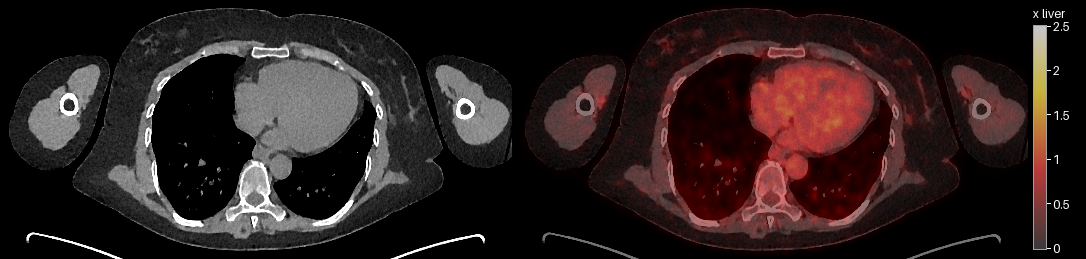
18F-FDG PET/CT, axial slice; CT on the left, PET fused with CT on the right.
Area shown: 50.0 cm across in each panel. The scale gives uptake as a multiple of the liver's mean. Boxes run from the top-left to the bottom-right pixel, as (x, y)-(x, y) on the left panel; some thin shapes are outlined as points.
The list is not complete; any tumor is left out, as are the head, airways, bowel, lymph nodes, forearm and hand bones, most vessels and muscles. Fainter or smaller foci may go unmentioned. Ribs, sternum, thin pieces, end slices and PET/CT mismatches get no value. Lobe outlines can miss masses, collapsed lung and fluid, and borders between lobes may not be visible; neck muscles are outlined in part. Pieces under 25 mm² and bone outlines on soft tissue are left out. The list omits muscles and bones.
Chest.
The left lower lobe is at (275, 150)-(366, 218). Right lower lobe: (152, 116)-(254, 220). Right middle lobe at (153, 53)-(244, 118). Left upper lobe, (328, 102)-(375, 157), mean uptake 0.2 times the liver's. Myocardium outline (332, 74) (347, 76) (354, 83) (357, 102) (353, 116) (344, 132) (327, 146) (307, 152) (298, 150) (295, 143) (316, 142) (337, 126) (348, 110) (351, 90) (345, 82) (329, 81) (318, 87) (302, 106) (289, 113) (282, 124) (278, 119) (280, 111) (315, 80): mean uptake 0.7 times the liver's. Left atrium: (268, 128)-(293, 146). Right atrium (235, 82)-(274, 131): mean uptake 0.9 times the liver's. Left ventricle, (283, 82)-(350, 142), mean uptake 0.9 times the liver's. Right ventricle, (257, 62)-(333, 112), mean uptake 0.9 times the liver's. The aorta is at (270, 155)-(292, 178), mean uptake 0.9 times the liver's. Inferior vena cava at (233, 115)-(261, 135).